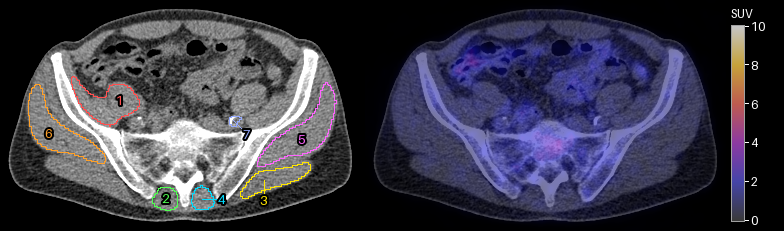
[18F]FDG PET/CT, transverse slice; left: CT; right: fused PET/CT.
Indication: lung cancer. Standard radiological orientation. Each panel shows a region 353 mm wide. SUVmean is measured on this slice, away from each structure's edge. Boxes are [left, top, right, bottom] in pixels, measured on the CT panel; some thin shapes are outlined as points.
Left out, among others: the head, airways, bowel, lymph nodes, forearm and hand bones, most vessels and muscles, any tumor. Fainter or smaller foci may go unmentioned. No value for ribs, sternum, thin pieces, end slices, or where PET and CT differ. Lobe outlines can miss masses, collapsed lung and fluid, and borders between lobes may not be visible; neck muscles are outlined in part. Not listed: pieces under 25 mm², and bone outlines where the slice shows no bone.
The slice passes through the pelvis.
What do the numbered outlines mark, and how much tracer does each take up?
1: right iliopsoas muscle, mean SUV 1.0
2: right paraspinal muscles, mean SUV 0.7
3: left gluteus maximus, mean SUV 0.6
4: left paraspinal muscles, mean SUV 0.7
5: left gluteus medius, mean SUV 0.6
6: right gluteus medius, mean SUV 0.7
7: left iliac artery
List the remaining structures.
Right iliac artery: [138, 96, 144, 104]
Left iliac vein: [202, 114, 242, 130]; mean SUV 1.1
Right iliac vein: [135, 105, 142, 112]
Right gluteus maximus: outline 51,154 114,174 131,191 134,201 123,200 99,187 48,169 45,157; mean SUV 0.6
Left gluteus minimus: outline 317,74 319,76 318,93 313,109 304,121 288,127 305,110
Right gluteus minimus: outline 48,68 60,106 85,133 63,123 49,109 43,84; mean SUV 0.8
Left iliopsoas muscle: [232, 60, 302, 126]; mean SUV 0.8
Left iliac bone: outline 306,48 318,56 307,104 293,121 268,137 244,180 227,200 218,201 215,184 222,180 245,146 246,131 273,124 294,101 302,78 303,51; mean SUV 1.5
Right iliac bone: outline 55,53 60,53 62,69 79,106 92,119 119,133 122,153 139,177 144,193 132,189 118,175 97,137 75,123 66,112 55,81 51,59; mean SUV 1.5
Sacrum: [120, 120, 244, 206]; mean SUV 1.9